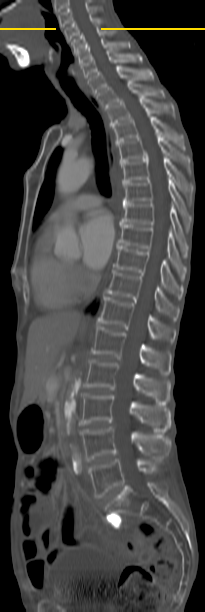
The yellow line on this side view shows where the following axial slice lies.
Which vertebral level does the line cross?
The slice is at C4.
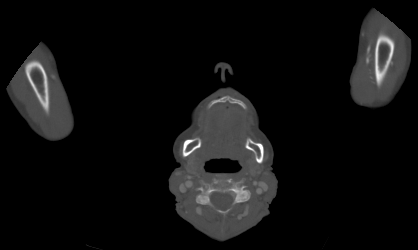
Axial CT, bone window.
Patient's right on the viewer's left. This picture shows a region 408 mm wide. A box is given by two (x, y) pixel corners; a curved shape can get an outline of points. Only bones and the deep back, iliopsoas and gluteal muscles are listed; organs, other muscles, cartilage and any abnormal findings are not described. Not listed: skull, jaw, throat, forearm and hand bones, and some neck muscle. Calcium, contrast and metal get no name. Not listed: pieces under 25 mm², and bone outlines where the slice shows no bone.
Structures:
C4 vertebra: (195, 179)-(250, 204)
Part of C5: (217, 209)-(228, 214)
Left humerus: (374, 33)-(393, 86)
Right humerus: (25, 60)-(49, 114)